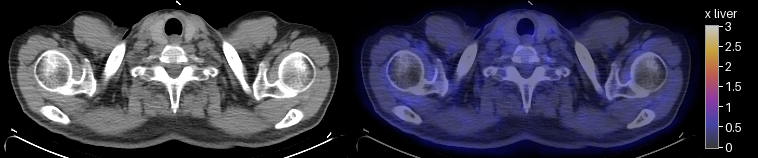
FDG PET/CT, transverse slice; CT on the left, PET fused with CT on the right.
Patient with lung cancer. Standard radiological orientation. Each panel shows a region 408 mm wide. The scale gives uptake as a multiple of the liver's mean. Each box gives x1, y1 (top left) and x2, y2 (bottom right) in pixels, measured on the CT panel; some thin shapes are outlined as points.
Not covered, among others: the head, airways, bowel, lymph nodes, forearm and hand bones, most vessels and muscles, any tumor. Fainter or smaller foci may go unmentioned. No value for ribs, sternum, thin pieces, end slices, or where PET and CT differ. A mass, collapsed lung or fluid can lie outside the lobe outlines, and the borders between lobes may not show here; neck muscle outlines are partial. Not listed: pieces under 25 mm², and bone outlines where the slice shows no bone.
The slice passes through the thoracic inlet.
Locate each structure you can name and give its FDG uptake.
The left thyroid lobe is at x1=185 y1=24 x2=194 y2=41. The right thyroid lobe is at x1=152 y1=20 x2=166 y2=43. The left deep back muscles are at x1=181 y1=86 x2=203 y2=113, mean uptake 0.3 times the liver's. The right deep back muscles are at x1=144 y1=83 x2=167 y2=111, mean uptake 0.3 times the liver's. Left clavicle: outline 225,44 228,44 236,53 250,91 243,88 232,68 225,53. Right clavicle at x1=105 y1=46 x2=123 y2=78. Left humerus, x1=278 y1=52 x2=313 y2=95, mean uptake 0.1 times the liver's. Right humerus, x1=34 y1=50 x2=72 y2=92, mean uptake 0.2 times the liver's. Left scapula x1=253 y1=70 x2=293 y2=99 and x1=277 y1=109 x2=303 y2=127: mean uptake 0.3 times the liver's. Right scapula x1=60 y1=68 x2=96 y2=95 and x1=41 y1=105 x2=68 y2=122: mean uptake 0.3 times the liver's. Vertebrae (parts of two levels) x1=144 y1=46 x2=202 y2=62 and outline 145,67 160,67 171,79 176,79 186,67 197,67 204,69 208,77 188,80 180,89 174,111 167,86 159,80 141,78: mean uptake 0.5 times the liver's. The right rib is at x1=130 y1=66 x2=145 y2=75. The left rib is at x1=204 y1=67 x2=218 y2=75.